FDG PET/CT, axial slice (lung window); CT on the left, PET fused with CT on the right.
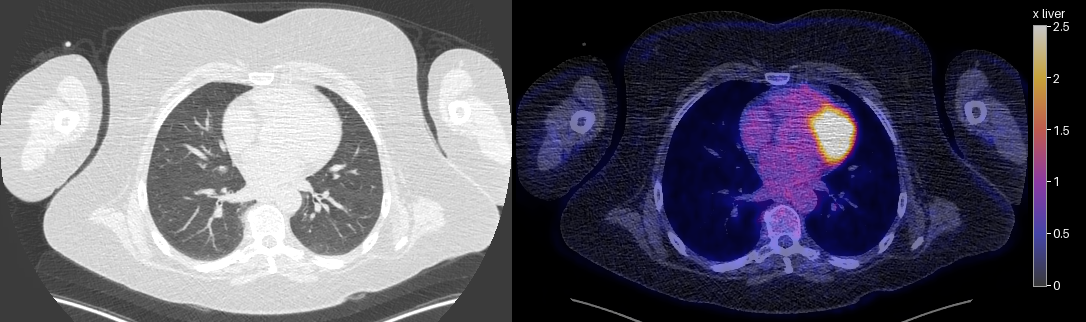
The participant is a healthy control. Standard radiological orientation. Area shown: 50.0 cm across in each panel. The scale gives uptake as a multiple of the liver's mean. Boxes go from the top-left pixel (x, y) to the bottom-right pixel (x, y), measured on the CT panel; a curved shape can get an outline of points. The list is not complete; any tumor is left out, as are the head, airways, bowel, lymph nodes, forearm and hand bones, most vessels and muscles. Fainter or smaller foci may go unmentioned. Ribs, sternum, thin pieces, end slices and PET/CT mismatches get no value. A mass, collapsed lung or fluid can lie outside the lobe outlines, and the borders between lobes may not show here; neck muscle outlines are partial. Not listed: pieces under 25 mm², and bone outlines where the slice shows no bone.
Chest.
| Structure | Location | Uptake |
|---|---|---|
| left lower lobe | (290, 182) to (380, 255) | mean uptake 0.3 times the liver's |
| right lower lobe | (147, 170) to (255, 261) | mean uptake 0.3 times the liver's |
| right middle lobe | (147, 82) to (251, 187) | mean uptake 0.2 times the liver's |
| left upper lobe | (307, 85) to (383, 203) | mean uptake 0.2 times the liver's |
| myocardium | (288, 108) to (340, 164) | mean uptake 2.5 times the liver's |
| left atrium | (243, 148) to (300, 190) | mean uptake 0.8 times the liver's |
| right atrium | (223, 108) to (257, 152) | mean uptake 0.8 times the liver's |
| left ventricle | (281, 125) to (327, 153) | mean uptake 1.7 times the liver's |
| right ventricle | (252, 88) to (319, 122) | mean uptake 0.9 times the liver's |
| aorta | (276, 188) to (301, 213) and (258, 124) to (280, 143) | mean uptake 0.8 times the liver's |
| left deep back muscles | (277, 256) to (310, 273) | mean uptake 0.3 times the liver's |
| right deep back muscles | (232, 256) to (267, 272) | mean uptake 0.3 times the liver's |
| left humerus | (448, 101) to (470, 124) | mean uptake 0.2 times the liver's |
| right humerus | (54, 110) to (79, 133) | mean uptake 0.3 times the liver's |
| left scapula | (397, 238) to (405, 247) | - |
| sternum | (249, 72) to (273, 84) | - |
| vertebrae (parts of two levels) | (240, 205) to (298, 261) and (268, 257) to (276, 271) | mean uptake 0.7 times the liver's |
| right ribs | (155, 91) to (187, 127) and (138, 183) to (146, 210) and (152, 233) to (170, 255) and outline (238, 250) (241, 251) (238, 257) (219, 269) (198, 270) (195, 267) (224, 259) | - |
| left ribs | (349, 99) to (380, 144) and (381, 193) to (390, 216) and (363, 234) to (377, 252) and (312, 257) to (342, 267) | - |